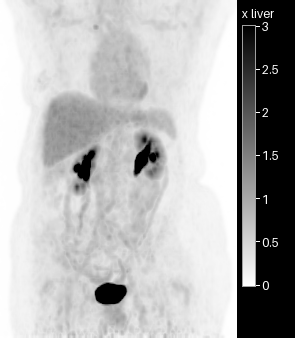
MIP of an FDG PET scan, seen from 25° left of the front (left anterior oblique), shoulders to thighs, in inverted gray scale.
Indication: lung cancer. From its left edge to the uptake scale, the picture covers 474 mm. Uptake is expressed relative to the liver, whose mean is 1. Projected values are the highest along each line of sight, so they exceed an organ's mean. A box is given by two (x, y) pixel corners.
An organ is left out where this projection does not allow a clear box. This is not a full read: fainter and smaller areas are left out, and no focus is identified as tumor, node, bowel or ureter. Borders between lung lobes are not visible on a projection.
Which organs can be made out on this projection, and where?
| Structure | Location | Uptake |
|---|---|---|
| heart | (86, 62)-(148, 108) | up to 1.2 x liver |
| liver | (40, 95)-(136, 170) | around 1.1 on the scale as projected |
| spleen | (132, 104)-(176, 145) | around 0.7 on the scale as projected |
| left kidney | (128, 124)-(165, 180) | peak above the display maximum of 3 x liver |
| right kidney | (59, 142)-(99, 195) | peak above the display maximum of 3 x liver |
| bladder | (93, 282)-(128, 305) | peak above the display maximum of 3 x liver |